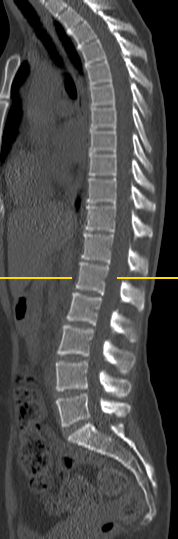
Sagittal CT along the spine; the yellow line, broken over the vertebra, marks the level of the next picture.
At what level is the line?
The slice is at L1.
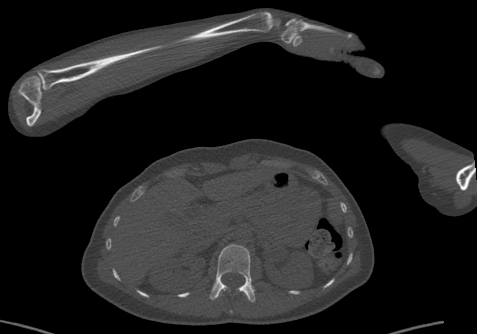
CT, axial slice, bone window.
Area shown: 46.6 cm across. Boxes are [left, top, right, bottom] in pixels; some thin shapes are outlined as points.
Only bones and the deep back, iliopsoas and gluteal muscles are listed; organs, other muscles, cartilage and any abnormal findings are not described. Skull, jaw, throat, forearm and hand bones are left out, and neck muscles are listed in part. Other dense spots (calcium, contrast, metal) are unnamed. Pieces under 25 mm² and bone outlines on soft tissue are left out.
[{"structure": "L1 vertebra", "location": "[209, 244, 255, 300]"}, {"structure": "left 7th rib", "location": "[313, 171, 327, 185]"}, {"structure": "left 8th rib", "location": "[340, 203, 345, 213]"}, {"structure": "left 9th rib", "location": "[348, 228, 352, 237]"}, {"structure": "left 10th rib", "location": "[346, 254, 352, 265]"}, {"structure": "left 11th rib", "location": "[323, 280, 333, 288]"}, {"structure": "left 12th rib", "location": "[288, 291, 298, 293]"}, {"structure": "right 7th rib", "location": "[129, 186, 144, 200]"}, {"structure": "right 8th rib", "location": "[114, 217, 119, 225]"}, {"structure": "right 9th rib", "location": "[106, 238, 110, 250]"}, {"structure": "right 10th rib", "location": "[112, 269, 121, 280]"}, {"structure": "right 11th rib", "location": "[137, 291, 148, 297]"}, {"structure": "right 12th rib", "location": "[179, 292, 188, 296]"}, {"structure": "left humerus", "location": "[456, 163, 474, 190]"}, {"structure": "right humerus", "location": "[18, 76, 42, 126]"}, {"structure": "left deep back muscles", "location": "[239, 292, 295, 316]"}, {"structure": "right deep back muscles", "location": "[163, 292, 227, 314]"}, {"structure": "left psoas", "location": "[256, 261, 259, 274]"}, {"structure": "right psoas", "location": "[209, 266, 213, 276]"}]